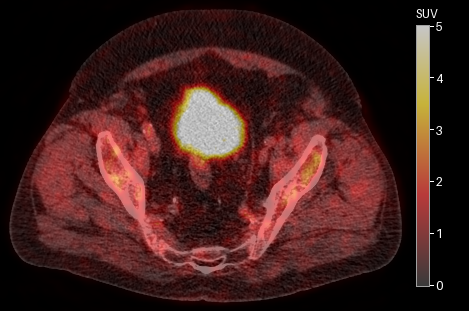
[18F]FDG PET/CT, axial view; PET fused with CT.
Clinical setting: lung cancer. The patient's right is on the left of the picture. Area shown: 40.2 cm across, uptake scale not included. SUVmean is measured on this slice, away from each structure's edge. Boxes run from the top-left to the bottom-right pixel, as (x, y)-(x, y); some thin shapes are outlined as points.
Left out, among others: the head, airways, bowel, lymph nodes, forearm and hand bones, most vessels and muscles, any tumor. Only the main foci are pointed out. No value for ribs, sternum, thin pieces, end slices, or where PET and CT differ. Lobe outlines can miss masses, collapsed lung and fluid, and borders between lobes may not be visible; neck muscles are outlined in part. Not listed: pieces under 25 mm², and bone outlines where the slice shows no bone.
The slice passes through the pelvis.
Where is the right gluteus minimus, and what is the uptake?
Outline (75, 135) (86, 138) (92, 165) (115, 193) (118, 205) (102, 199) (79, 179) (71, 160) (71, 140); SUVmean 1.1.
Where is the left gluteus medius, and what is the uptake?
At (290, 149)-(380, 233); SUVmean 1.1.
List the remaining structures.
Left gluteus minimus: outline (336, 143) (348, 143) (352, 147) (337, 177) (317, 196) (301, 203) (302, 195) (321, 179) (327, 169); SUVmean 1.0
Left iliac artery: (264, 135)-(275, 146)
Urinary bladder: (180, 95)-(239, 155); peak above SUV 5, the top of the scale
Sacrum: (158, 235)-(254, 273); SUVmean 0.9
Left ilium: outline (315, 135) (321, 135) (326, 146) (320, 176) (298, 198) (274, 239) (255, 259) (255, 237) (259, 223) (267, 213) (264, 203) (273, 186) (292, 168); SUVmean 1.8
Right iliac artery: (141, 121)-(154, 137)
Left iliac vein: (259, 147)-(267, 163)
Left iliopsoas: (270, 118)-(331, 176); SUVmean 1.2
Right gluteus medius: (36, 143)-(98, 220); SUVmean 1.1
Left gluteus maximus: (253, 234)-(366, 277); SUVmean 0.7
Right iliac vein: (148, 133)-(160, 154)
Right gluteus maximus: (41, 218)-(164, 279); SUVmean 0.8
Right ilium: outline (101, 132) (109, 133) (143, 180) (144, 214) (149, 218) (155, 237) (154, 248) (145, 240) (139, 221) (128, 213) (115, 190) (102, 176) (96, 151); SUVmean 1.8
Right iliopsoas: (89, 113)-(146, 169); SUVmean 1.3